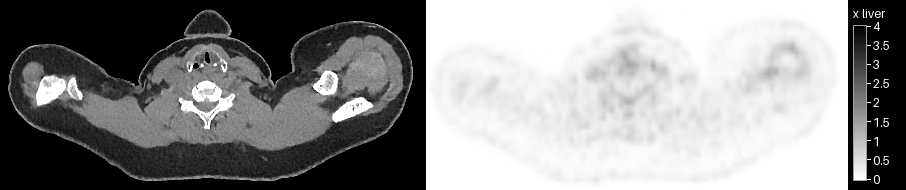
18F-FDG PET/CT, axial slice; CT on the left, PET in inverted gray scale on the right.
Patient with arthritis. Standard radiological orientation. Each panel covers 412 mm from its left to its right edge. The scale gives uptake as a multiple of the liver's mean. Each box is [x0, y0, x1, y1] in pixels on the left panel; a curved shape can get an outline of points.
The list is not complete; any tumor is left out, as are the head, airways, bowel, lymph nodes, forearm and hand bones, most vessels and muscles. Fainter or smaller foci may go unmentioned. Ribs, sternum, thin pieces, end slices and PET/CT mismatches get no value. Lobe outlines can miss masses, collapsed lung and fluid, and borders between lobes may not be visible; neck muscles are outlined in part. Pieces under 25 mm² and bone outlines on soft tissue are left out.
Middle of the neck.
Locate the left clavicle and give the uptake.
At [312, 71, 339, 93]; about 0.6 x liver.
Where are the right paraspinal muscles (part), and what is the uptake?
At [173, 116, 198, 137]; about 0.3 x liver.
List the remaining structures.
Right scapula: [36, 74, 65, 108]; about 0.3 x liver
Left paraspinal muscles (part): [214, 115, 240, 139]; about 0.4 x liver
Left scapula: [331, 98, 366, 123]; about 0.4 x liver
Cervical vertebrae (parts of two levels): [197, 81, 214, 88] and outline 217,86 222,89 223,98 231,94 236,96 231,100 233,107 220,111 206,128 196,114 185,113 180,108 179,98 191,100 194,88 200,94 210,95
Right clavicle: [66, 78, 84, 97]